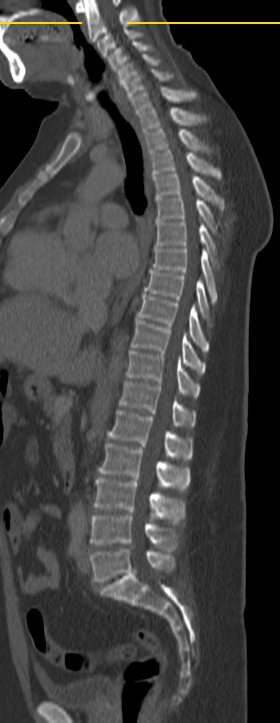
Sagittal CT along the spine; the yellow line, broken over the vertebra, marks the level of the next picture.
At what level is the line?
The line crosses the C2 vertebral body.
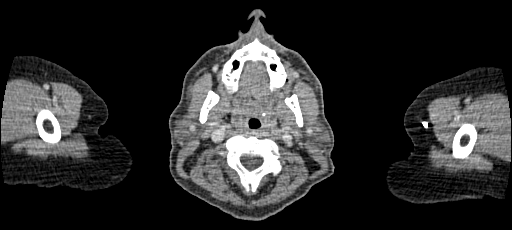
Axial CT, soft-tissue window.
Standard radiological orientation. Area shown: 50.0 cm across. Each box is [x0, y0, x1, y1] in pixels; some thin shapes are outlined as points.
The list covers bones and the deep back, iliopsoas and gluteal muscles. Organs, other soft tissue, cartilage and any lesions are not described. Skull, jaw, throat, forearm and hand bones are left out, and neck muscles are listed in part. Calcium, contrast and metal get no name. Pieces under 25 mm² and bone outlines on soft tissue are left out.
C2 vertebra at [227, 137, 280, 191]. The left humerus is at [453, 123, 476, 157]. Right humerus: [36, 109, 60, 143].